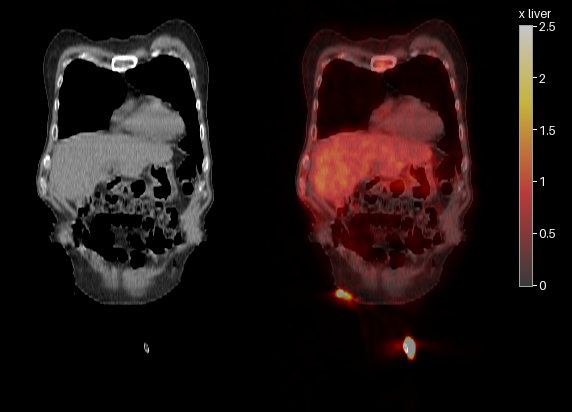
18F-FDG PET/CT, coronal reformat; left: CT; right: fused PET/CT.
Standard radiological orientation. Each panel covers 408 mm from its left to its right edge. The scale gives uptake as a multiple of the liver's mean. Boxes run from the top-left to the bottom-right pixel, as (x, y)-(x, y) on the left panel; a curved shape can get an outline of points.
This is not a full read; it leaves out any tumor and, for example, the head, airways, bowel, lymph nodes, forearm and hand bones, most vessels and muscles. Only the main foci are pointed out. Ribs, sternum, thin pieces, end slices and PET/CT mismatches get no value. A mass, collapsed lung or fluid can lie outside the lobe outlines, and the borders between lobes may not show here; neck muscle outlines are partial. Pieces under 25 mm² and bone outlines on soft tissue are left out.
The plane lies in the front part of the trunk.
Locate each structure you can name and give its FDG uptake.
Anatomy and uptake:
Liver: (49, 134)-(172, 205); here 0.9 times the whole liver's mean
Lower lobe of the left lung: (179, 140)-(202, 171)
Middle lobe of the right lung: (59, 84)-(122, 136); about 0.1 x liver
Upper lobe of the left lung: outline (159, 56) (172, 56) (173, 59) (179, 59) (186, 69) (192, 93) (194, 94) (198, 136) (201, 146) (196, 143) (195, 139) (186, 139) (189, 134) (185, 115) (170, 99) (163, 99) (162, 96) (157, 96) (156, 93) (147, 93) (146, 90) (142, 90) (141, 86) (136, 86) (126, 77) (125, 72) (137, 69) (138, 66) (145, 66) (146, 62) (152, 62) (153, 59) (158, 59); about 0.1 x liver
Upper lobe of the right lung: (62, 59)-(124, 96); about 0.1 x liver
Stomach with its contents: (113, 162)-(177, 202); about 0.6 x liver
Heart muscle: (162, 112)-(185, 136)
Left ventricle: (169, 119)-(181, 133)
Right ventricle: (122, 97)-(171, 139); about 0.5 x liver
Sternum: (111, 56)-(136, 71)
Right ribs: (64, 62)-(68, 68) and (58, 78)-(61, 86) and (55, 100)-(58, 108) and (51, 125)-(56, 136)
Left ribs: (185, 62)-(189, 68) and (191, 78)-(195, 90) and (196, 100)-(199, 108) and (200, 125)-(203, 139) and (203, 156)-(207, 161)
There is increased uptake outside the named organs at (145, 337)-(155, 358) and (78, 290)-(88, 296) (highest among them: peak above the display maximum of 2.5 x liver).